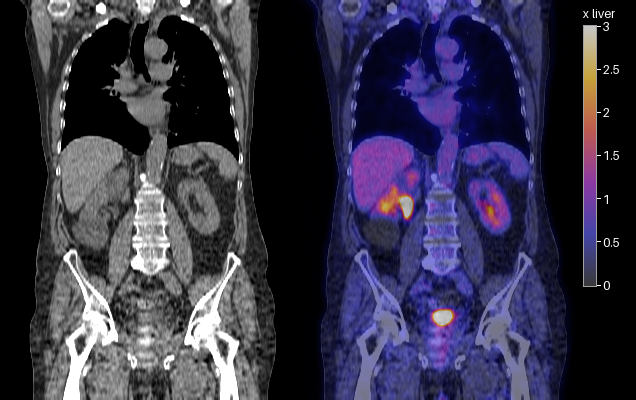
18F-FDG PET/CT, coronal slice; CT on the left, PET fused with CT on the right.
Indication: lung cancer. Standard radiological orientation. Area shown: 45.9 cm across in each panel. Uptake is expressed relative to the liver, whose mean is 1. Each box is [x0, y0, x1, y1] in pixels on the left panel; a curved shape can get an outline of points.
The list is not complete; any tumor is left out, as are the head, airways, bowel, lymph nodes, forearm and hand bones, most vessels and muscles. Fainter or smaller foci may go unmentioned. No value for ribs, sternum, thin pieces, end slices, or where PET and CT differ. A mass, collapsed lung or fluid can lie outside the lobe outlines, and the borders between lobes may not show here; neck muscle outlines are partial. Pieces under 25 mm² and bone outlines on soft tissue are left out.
The plane lies in the middle of the trunk.
| Structure | Location | Uptake |
|---|---|---|
| right adrenal gland | [122, 159, 125, 165] | - |
| left kidney | [177, 181, 219, 233] | mean uptake 1.1 times the liver's |
| right kidney | [79, 169, 128, 230] | mean uptake 1.3 times the liver's |
| liver | [61, 137, 121, 211] | here 1.0 times the whole liver's mean |
| left lower lobe | [168, 87, 238, 158] | mean uptake 0.2 times the liver's |
| right lower lobe | [61, 100, 148, 152] | mean uptake 0.2 times the liver's |
| right middle lobe | [65, 78, 117, 111] | mean uptake 0.2 times the liver's |
| left upper lobe | [158, 16, 225, 99] | mean uptake 0.2 times the liver's |
| right upper lobe | [69, 19, 128, 80] | mean uptake 0.2 times the liver's |
| spleen | [196, 141, 236, 177] | mean uptake 0.7 times the liver's |
| stomach | [172, 144, 200, 165] | mean uptake 0.8 times the liver's |
| left atrium | [130, 97, 162, 124] | mean uptake 0.8 times the liver's |
| aorta | [146, 134, 167, 180] and [146, 37, 167, 58] | mean uptake 0.8 times the liver's |
| left iliac vein | [157, 269, 181, 296] | mean uptake 0.6 times the liver's |
| right iliac vein | [119, 275, 134, 296] | - |
| portal and splenic vein | [196, 166, 202, 171] | - |
| pulmonary artery | [152, 66, 170, 77] and [119, 78, 135, 93] | mean uptake 0.7 times the liver's |
| left gluteus medius | [233, 266, 253, 330] | mean uptake 0.3 times the liver's |
| right gluteus medius | [50, 266, 69, 330] | mean uptake 0.4 times the liver's |
| left gluteus minimus | [219, 284, 235, 330] | mean uptake 0.4 times the liver's |
| right gluteus minimus | [67, 275, 83, 327] | mean uptake 0.4 times the liver's |
| left psoas | [168, 203, 191, 283] | mean uptake 0.4 times the liver's |
| left iliopsoas | outline 223,262 225,262 224,277 215,286 212,286 205,296 201,296 197,302 193,302 190,299 190,287 196,283 198,278 205,278 206,275 215,275 216,272 219,272 | mean uptake 0.3 times the liver's |
| right iliopsoas | outline 127,212 131,212 132,236 126,271 114,287 109,299 104,299 95,290 95,287 83,277 81,269 84,269 87,275 93,275 94,278 107,280 109,277 109,253 113,237 | mean uptake 0.4 times the liver's |
| left ilium and acetabulum | outline 228,253 233,253 239,261 222,287 216,306 218,324 203,324 202,327 197,328 194,336 199,346 184,343 184,337 195,306 205,294 212,290 212,287 216,287 225,277 | mean uptake 0.3 times the liver's |
| left inferior pubic (ischiopubic) ramus | [163, 353, 173, 368] | - |
| right ilium and acetabulum | outline 70,250 75,250 77,253 77,268 82,277 91,284 93,290 100,294 107,303 113,327 117,334 117,340 111,340 108,343 106,340 108,331 104,325 100,324 99,321 86,321 83,318 86,300 77,278 64,258 | mean uptake 0.4 times the liver's |
| right inferior pubic (ischiopubic) ramus | [127, 353, 136, 368] | - |
| left clavicle | [181, 0, 189, 5] | - |
| right clavicle | [97, 6, 104, 15] | - |
| left femur | [194, 322, 238, 399] | mean uptake 0.2 times the liver's |
| right femur | [64, 319, 107, 399] | mean uptake 0.3 times the liver's |
| left humerus | [217, 0, 230, 5] | - |
| right humerus | [48, 0, 69, 15] | mean uptake 0.2 times the liver's |
| vertebrae (parts of six levels) | [136, 0, 154, 11] and [139, 178, 159, 193] and [135, 197, 164, 218] and [133, 222, 166, 240] and [133, 244, 167, 261] and [138, 262, 161, 271] | mean uptake 0.7 times the liver's |
| right ribs | [97, 19, 107, 27] and [82, 34, 90, 40] and [72, 50, 77, 55] and [65, 66, 70, 74] and [63, 81, 67, 90] and [60, 100, 64, 111] and [61, 119, 63, 130] and [58, 141, 60, 152] and [56, 166, 59, 174] and [57, 194, 59, 199] | - |
| left ribs | [181, 16, 192, 21] and [201, 28, 208, 33] and [214, 44, 218, 49] and [220, 56, 224, 61] and [223, 72, 227, 77] and [228, 87, 233, 96] and [230, 106, 234, 118] and [234, 128, 238, 140] and [239, 153, 241, 161] and [238, 181, 241, 186] | - |
On PET there is increased uptake at [197, 206, 201, 215], in or next to the left kidney (peak uptake 2.5 times the liver's mean). On PET there is increased uptake at [90, 203, 101, 211], [102, 191, 104, 193] and [107, 197, 121, 218], in or next to the right kidney (brightest of these: peak above 3 times the liver's mean, the top of the scale).
There is also increased uptake at [141, 309, 162, 324] (peak above 3 times the liver's mean, the top of the scale).